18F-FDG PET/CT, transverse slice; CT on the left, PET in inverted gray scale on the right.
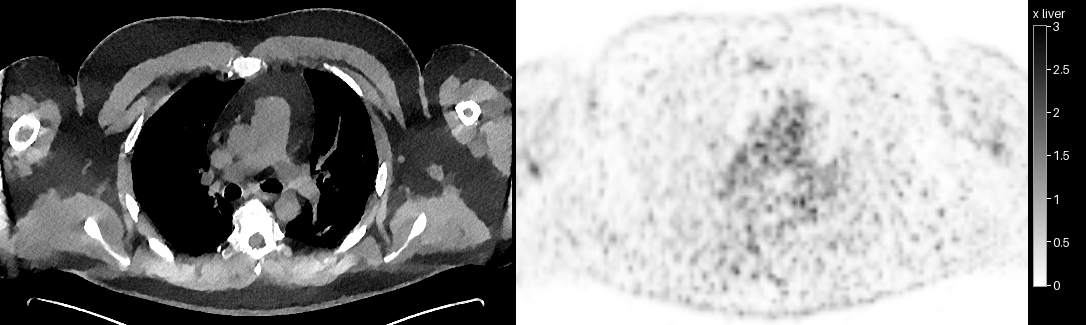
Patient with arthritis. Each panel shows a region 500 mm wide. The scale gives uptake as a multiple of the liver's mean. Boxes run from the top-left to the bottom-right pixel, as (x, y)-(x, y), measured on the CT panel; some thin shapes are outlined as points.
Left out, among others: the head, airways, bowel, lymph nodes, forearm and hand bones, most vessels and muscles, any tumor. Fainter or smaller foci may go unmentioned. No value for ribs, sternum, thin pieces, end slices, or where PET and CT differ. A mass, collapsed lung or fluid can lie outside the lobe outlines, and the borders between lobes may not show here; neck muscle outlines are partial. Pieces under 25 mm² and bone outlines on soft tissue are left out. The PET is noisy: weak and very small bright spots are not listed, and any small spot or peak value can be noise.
The slice passes through the chest.
On this slice:
- Left lower lobe: (287, 202)-(361, 247); mean uptake 0.4 times the liver's
- Right lower lobe: (170, 204)-(232, 255); mean uptake 0.5 times the liver's
- Right middle lobe: (132, 95)-(178, 184); mean uptake 0.3 times the liver's
- Left upper lobe: (305, 69)-(378, 214); mean uptake 0.3 times the liver's
- Right upper lobe: (132, 78)-(241, 243); mean uptake 0.3 times the liver's
- Aorta: (227, 124)-(258, 154) and (275, 193)-(300, 221); mean uptake 1.1 times the liver's
- Pulmonary artery: outline (263, 96) (287, 99) (290, 113) (283, 153) (310, 180) (313, 193) (298, 192) (273, 164) (234, 181) (220, 181) (235, 162) (260, 146) (254, 103); mean uptake 1.2 times the liver's
- Left deep back muscles: (263, 254)-(299, 278); mean uptake 0.4 times the liver's
- Right deep back muscles: (208, 254)-(253, 281); mean uptake 0.6 times the liver's
- Left humerus: (456, 99)-(481, 125); mean uptake 0.3 times the liver's
- Right humerus: (9, 115)-(39, 151); mean uptake 0.4 times the liver's
- Left scapula: outline (421, 215) (426, 216) (426, 226) (421, 234) (413, 238) (392, 260) (385, 260) (391, 253) (404, 246) (414, 224)
- Right scapula: outline (89, 218) (99, 228) (100, 235) (109, 249) (116, 255) (128, 259) (126, 266) (120, 264) (100, 241) (87, 234) (84, 224)
- Sternum: (232, 57)-(262, 75)
- Vertebrae (parts of two levels): (249, 201)-(261, 207) and (222, 210)-(281, 258) and (255, 267)-(260, 274); mean uptake 0.8 times the liver's
- Right ribs: (126, 113)-(143, 150) and (126, 193)-(137, 219) and (227, 225)-(239, 242) and (147, 237)-(171, 259)
- Left ribs: (324, 64)-(360, 93) and (376, 163)-(386, 193) and (274, 224)-(285, 239) and (338, 225)-(367, 252)